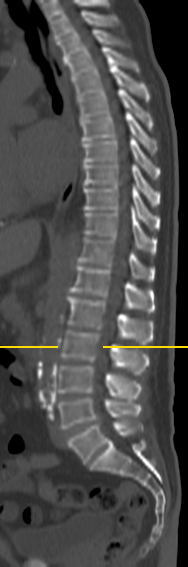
Sagittal CT along the spine; the yellow line, broken over the vertebra, marks the level of the next picture.
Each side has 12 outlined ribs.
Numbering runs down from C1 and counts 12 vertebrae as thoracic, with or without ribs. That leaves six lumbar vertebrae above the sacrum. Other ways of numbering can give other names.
The line crosses the L3 vertebral body.
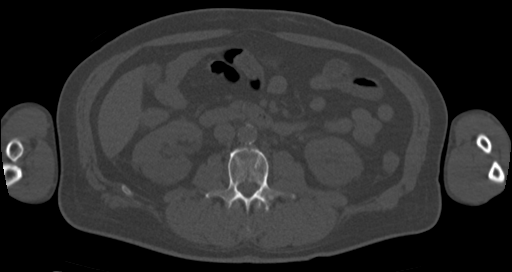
CT, axial slice, bone window.
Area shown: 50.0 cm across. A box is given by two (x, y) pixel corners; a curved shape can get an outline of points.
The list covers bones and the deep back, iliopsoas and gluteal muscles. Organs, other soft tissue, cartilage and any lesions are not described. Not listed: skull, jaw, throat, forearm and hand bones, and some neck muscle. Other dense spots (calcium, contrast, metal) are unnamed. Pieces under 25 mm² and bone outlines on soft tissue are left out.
| Structure | Location |
|---|---|
| L3 vertebra | (206, 148)-(280, 210) |
| right 12th rib | (123, 188)-(130, 193) |
| left deep back muscles | (254, 197)-(331, 245) |
| right deep back muscles | (171, 200)-(242, 245) |
| left psoas | (272, 152)-(303, 187) |
| right psoas | (194, 155)-(222, 188) |